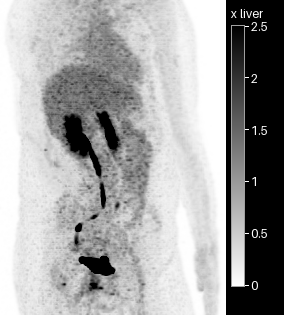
FDG PET of the trunk, maximum intensity projection, right anterior oblique view, rotated 60°, from the shoulders to the upper thighs; darker means more uptake.
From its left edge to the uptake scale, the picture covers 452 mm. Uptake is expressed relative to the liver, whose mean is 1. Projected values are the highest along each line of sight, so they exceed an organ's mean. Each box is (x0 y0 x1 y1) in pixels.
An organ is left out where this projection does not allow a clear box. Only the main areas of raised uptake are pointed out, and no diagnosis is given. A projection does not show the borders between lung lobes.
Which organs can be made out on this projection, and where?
The left kidney is at (89 101 129 156), peak above 2.5 times the liver's mean, the top of the scale. Right kidney, (56 101 97 163), peak above 2.5 times the liver's mean, the top of the scale. Urinary bladder (78 255 119 279): peak above 2.5 times the liver's mean, the top of the scale.
Further increased uptake at (99 182 106 209), (88 279 103 291) and (74 222 83 232) (brightest of these: peak above 2.5 times the liver's mean, the top of the scale) lies outside the named organs, though on this projection it may overlap them. There is also increased uptake at (78 256 84 262) on this projection (peak above 2.5 times the liver's mean, the top of the scale).